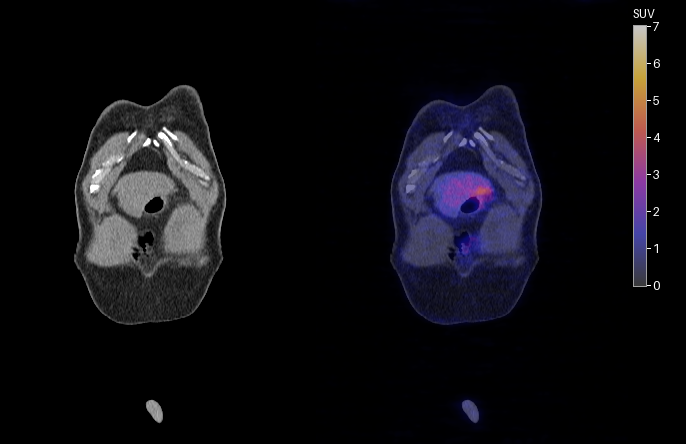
[18F]FDG PET/CT, coronal slice; left: CT; right: fused PET/CT.
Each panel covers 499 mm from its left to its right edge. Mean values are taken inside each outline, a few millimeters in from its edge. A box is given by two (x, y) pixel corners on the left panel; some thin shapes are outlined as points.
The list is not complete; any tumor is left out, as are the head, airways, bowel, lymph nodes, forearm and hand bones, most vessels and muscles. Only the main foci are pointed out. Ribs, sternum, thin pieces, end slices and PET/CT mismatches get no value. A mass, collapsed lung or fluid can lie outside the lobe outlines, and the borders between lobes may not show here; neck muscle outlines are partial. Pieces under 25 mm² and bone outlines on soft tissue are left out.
The plane lies in the front part of the trunk.
Liver (112, 170)-(173, 216): mean SUV 2.0. Stomach with its contents (143, 195)-(166, 214): mean SUV 1.3; within 1 cm of its outline or inside it: SUV up to 4.0 here. Sternum at (146, 139)-(148, 143).